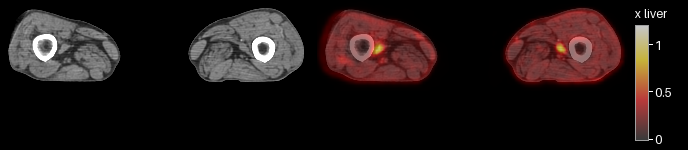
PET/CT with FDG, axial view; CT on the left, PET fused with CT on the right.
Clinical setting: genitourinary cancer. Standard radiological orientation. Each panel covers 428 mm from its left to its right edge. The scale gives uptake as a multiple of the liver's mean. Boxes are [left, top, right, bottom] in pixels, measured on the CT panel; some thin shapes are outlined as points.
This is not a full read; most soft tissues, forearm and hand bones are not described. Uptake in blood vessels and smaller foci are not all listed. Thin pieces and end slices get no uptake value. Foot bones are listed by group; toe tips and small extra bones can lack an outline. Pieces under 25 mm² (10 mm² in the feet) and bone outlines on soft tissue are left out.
The slice passes through the thighs.
Structures:
- Left femur: [252, 36, 274, 62]; mean uptake 0.1 times the liver's
- Right femur: [33, 34, 56, 61]; mean uptake 0.1 times the liver's